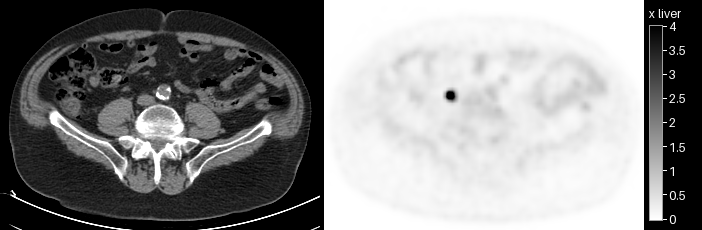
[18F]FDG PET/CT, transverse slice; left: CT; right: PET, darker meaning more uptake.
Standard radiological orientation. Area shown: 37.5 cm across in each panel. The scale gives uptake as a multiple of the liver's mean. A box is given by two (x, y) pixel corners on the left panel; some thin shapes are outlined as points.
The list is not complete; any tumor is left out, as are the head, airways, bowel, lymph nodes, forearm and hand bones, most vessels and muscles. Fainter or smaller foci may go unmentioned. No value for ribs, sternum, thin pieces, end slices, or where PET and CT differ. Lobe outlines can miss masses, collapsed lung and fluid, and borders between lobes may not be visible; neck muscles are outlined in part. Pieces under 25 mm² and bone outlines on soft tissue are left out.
Level of the iliac crests.
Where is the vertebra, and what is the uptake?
At (137, 105)-(182, 132) and (138, 152)-(146, 157) and (168, 152)-(173, 157); about 0.6 x liver.
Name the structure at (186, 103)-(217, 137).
Left psoas muscle, about 0.3 x liver.
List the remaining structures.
Right iliac bone: outline (53, 111) (80, 132) (107, 142) (123, 157) (126, 167) (121, 178) (101, 152) (53, 124) (50, 119); about 0.5 x liver
Right psoas muscle: (98, 99)-(132, 134); about 0.3 x liver
Sacrum: (166, 136)-(198, 152) and (120, 136)-(150, 152) and (155, 154)-(159, 181)
Right gluteus medius: outline (56, 131) (100, 153) (106, 159) (107, 166) (70, 150) (57, 138); about 0.3 x liver
Left paraspinal muscles: (162, 163)-(184, 192); about 0.3 x liver
Left iliac bone: outline (263, 120) (270, 124) (268, 134) (215, 155) (190, 181) (187, 163) (205, 147) (232, 142) (247, 134); about 0.4 x liver
Right paraspinal muscles: (127, 160)-(152, 190); about 0.3 x liver
Left gluteus medius: outline (257, 140) (262, 144) (252, 155) (214, 169) (205, 168) (214, 158); about 0.2 x liver
There is also increased uptake at (122, 90)-(131, 100) (peak above the display maximum of 4 x liver), outside the named organs.